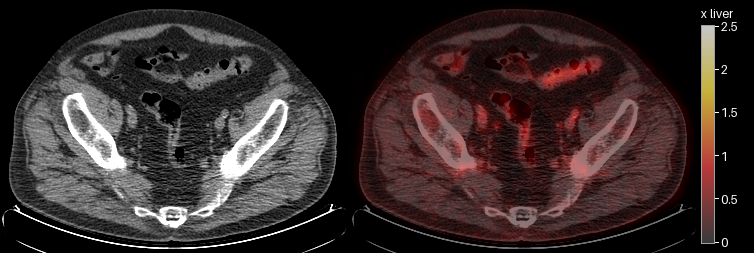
PET/CT with FDG, axial slice; CT on the left, PET fused with CT on the right.
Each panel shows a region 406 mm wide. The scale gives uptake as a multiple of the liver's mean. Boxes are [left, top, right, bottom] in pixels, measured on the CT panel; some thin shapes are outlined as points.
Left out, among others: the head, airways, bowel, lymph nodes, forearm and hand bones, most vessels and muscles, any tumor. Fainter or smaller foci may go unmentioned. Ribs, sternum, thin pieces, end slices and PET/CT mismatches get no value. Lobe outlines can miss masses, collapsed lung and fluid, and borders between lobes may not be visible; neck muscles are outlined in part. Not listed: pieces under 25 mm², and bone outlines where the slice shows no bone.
Pelvic level.
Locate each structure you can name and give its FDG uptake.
The left iliac artery is at [221, 110, 228, 117]. The right iliac artery is at [126, 106, 134, 114]. Left iliac vein at [214, 117, 224, 130]. Right iliac vein at [127, 115, 136, 127]. The left gluteus maximus is at [213, 175, 309, 223], about 0.2 x liver. Right gluteus maximus [34, 166, 134, 224]: about 0.2 x liver. Left gluteus medius, [253, 116, 323, 178], about 0.2 x liver. Right gluteus medius [27, 109, 70, 168]: about 0.2 x liver. Left gluteus minimus, outline 299,107 306,108 310,116 285,146 262,160 261,156 283,133 293,111, about 0.2 x liver. The right gluteus minimus is at outline 48,100 55,103 64,125 85,150 88,159 73,153 55,131 41,108, about 0.2 x liver. Left iliopsoas muscle outline 278,85 286,85 288,94 275,99 244,135 232,135 229,119 238,116 264,89: about 0.2 x liver. Right iliopsoas muscle, [60, 80, 121, 132], about 0.3 x liver. Left iliac bone, outline 277,100 287,105 286,120 278,137 237,178 227,197 221,201 219,195 225,183 222,168 226,155 237,141 260,122, about 0.3 x liver. The right iliac bone is at [62, 93, 121, 172], about 0.3 x liver. Sacrum, outline 218,196 219,203 210,214 188,214 176,227 164,224 150,214 140,216 134,208 144,208 157,214 162,208 178,207 190,214 205,207 and [220, 159, 223, 167], about 0.1 x liver.